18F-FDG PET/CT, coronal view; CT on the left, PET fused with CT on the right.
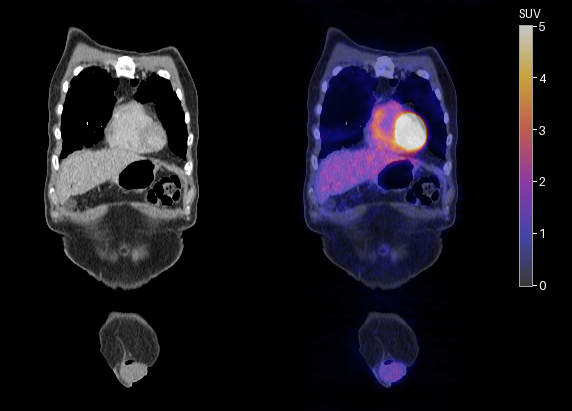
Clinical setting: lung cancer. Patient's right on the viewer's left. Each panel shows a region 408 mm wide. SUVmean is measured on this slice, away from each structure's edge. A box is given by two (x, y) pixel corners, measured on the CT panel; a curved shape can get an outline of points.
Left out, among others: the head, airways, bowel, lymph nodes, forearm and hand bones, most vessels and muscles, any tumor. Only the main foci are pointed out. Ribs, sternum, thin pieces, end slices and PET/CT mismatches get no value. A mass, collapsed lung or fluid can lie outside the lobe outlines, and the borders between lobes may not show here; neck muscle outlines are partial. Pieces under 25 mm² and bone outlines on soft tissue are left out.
The plane lies in the front part of the trunk.
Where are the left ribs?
At (159, 71)-(168, 78) and (176, 90)-(181, 98) and (185, 114)-(188, 123) and (187, 135)-(192, 144) and (185, 161)-(191, 174).
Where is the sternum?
At (116, 56)-(134, 76).
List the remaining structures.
Upper lobe of the right lung: (68, 68)-(116, 95)
Gallbladder: (65, 199)-(74, 209)
Right ribs: (73, 68)-(81, 74) and (63, 83)-(67, 91) and (58, 105)-(61, 113) and (54, 129)-(60, 138) and (53, 156)-(57, 168) and (50, 188)-(53, 192)
Stomach with its contents: (110, 158)-(158, 190); mean SUV 0.6
Right ventricle: (108, 101)-(152, 153); mean SUV 3.1
Liver: (56, 148)-(144, 204); mean SUV 1.7
Heart muscle: (140, 122)-(167, 151); peak above the display maximum of SUV 5
Upper lobe of the left lung: outline (150, 81) (152, 84) (160, 83) (159, 88) (165, 88) (165, 84) (168, 81) (170, 87) (167, 88) (167, 95) (170, 95) (171, 90) (180, 103) (184, 114) (184, 125) (186, 126) (184, 159) (171, 149) (168, 133) (162, 123) (166, 128) (172, 119) (172, 116) (169, 115) (171, 113) (168, 110) (164, 112) (164, 106) (162, 112) (159, 113) (159, 119) (154, 102) (149, 100) (141, 102) (139, 98) (138, 100) (135, 98) (138, 90) (141, 96) (146, 95) (150, 89) and (163, 116)-(167, 119) and (132, 81)-(137, 85)
Middle lobe of the right lung: (61, 92)-(113, 155) and (85, 120)-(88, 127)
Left ventricle: (148, 129)-(163, 147); above the display maximum of SUV 5